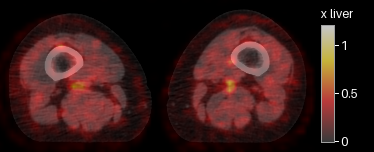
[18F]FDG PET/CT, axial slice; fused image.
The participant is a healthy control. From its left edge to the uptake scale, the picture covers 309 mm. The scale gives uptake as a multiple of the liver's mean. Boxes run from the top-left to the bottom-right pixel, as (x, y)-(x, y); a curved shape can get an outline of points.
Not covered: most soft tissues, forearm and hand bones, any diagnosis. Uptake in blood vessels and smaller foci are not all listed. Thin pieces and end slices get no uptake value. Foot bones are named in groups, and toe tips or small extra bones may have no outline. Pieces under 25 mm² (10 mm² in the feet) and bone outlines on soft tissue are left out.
The slice passes through the thighs.
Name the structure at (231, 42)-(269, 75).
Left femur, mean uptake 0.1 times the liver's.
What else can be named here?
Right femur: (45, 46)-(82, 80); mean uptake 0.2 times the liver's